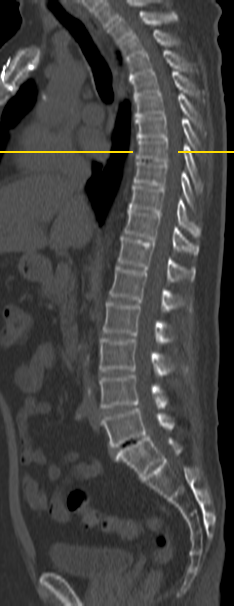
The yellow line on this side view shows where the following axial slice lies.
The line crosses the T8 vertebral body.
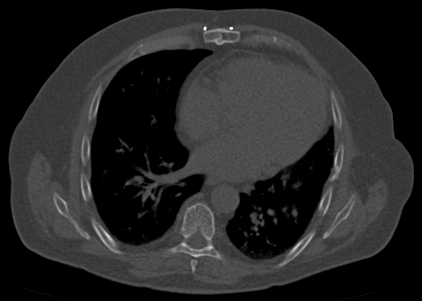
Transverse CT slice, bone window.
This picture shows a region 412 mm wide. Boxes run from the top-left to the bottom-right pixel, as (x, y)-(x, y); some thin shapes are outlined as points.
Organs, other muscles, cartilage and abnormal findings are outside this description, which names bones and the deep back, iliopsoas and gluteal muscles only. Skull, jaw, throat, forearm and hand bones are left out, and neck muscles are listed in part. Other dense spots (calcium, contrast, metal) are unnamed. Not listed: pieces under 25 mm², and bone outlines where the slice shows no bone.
Structures:
Part of T7: (191, 259)-(197, 269)
T8 vertebra: outline (199, 203) (212, 212) (210, 245) (226, 258) (226, 265) (206, 254) (196, 257) (178, 251) (167, 257) (162, 255) (182, 241) (196, 250) (208, 245) (201, 232) (184, 237) (181, 231) (188, 207)
Left 5th rib: (331, 95)-(341, 129)
Left 6th rib: (333, 146)-(343, 177)
Left 7th rib: (319, 189)-(330, 215)
Left 8th rib: (278, 233)-(312, 266)
Right 4th rib: (130, 47)-(140, 55)
Right 5th rib: (88, 86)-(100, 120)
Right 6th rib: (81, 135)-(89, 165)
Right 7th rib: (81, 175)-(90, 202)
Right 8th rib: (93, 219)-(121, 252)
Sternum: (203, 27)-(240, 44)
Left scapula: outline (351, 197) (353, 197) (354, 203) (348, 215) (324, 237) (337, 214)
Right scapula: outline (55, 193) (66, 203) (70, 216) (89, 236) (88, 238) (81, 235) (70, 220) (57, 210) (53, 200)
Left deep back muscles: (199, 259)-(241, 278)
Right deep back muscles: (147, 255)-(189, 272)